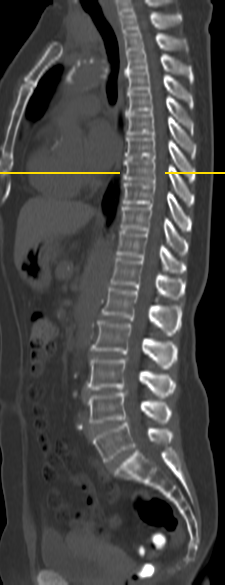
The yellow line on this side view shows where the following axial slice lies.
The line crosses the T8 vertebral body.
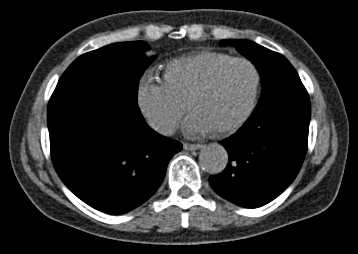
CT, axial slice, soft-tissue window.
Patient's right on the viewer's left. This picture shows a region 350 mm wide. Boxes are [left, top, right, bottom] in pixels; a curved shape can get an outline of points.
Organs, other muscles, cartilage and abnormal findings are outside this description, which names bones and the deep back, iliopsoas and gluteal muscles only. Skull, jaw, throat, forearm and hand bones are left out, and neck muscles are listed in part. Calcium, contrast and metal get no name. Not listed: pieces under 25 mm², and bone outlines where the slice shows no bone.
Part of T7 at [181, 213, 187, 226]. T8 vertebra at [154, 156, 214, 211]. The sternum is at [170, 29, 185, 37]. Left deep back muscles at [191, 207, 231, 227]. Right deep back muscles at [138, 207, 180, 229]. The right ribs are at [78, 41, 97, 54] and [44, 76, 57, 100] and [41, 128, 50, 158] and outline 64,188 75,198 104,215 133,217 119,223 98,220 80,209 69,198. Left ribs: [257, 38, 282, 52] and [300, 71, 313, 94] and [308, 121, 316, 150] and outline 286,190 288,190 288,194 284,200 265,214 244,215 237,212 241,208 254,210 264,207.